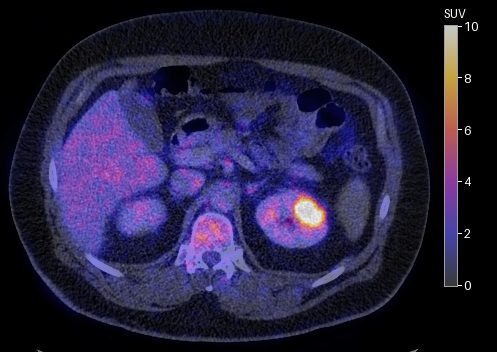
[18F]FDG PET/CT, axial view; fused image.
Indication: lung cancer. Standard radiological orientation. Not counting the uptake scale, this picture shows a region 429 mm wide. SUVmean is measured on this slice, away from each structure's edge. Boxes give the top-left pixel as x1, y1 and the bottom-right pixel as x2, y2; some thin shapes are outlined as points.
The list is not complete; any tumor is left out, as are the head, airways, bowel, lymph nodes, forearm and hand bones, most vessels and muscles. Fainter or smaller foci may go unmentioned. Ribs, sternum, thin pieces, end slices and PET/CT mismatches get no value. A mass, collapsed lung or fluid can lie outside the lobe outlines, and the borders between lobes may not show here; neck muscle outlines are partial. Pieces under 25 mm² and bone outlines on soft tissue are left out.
The slice passes through the abdomen.
The left adrenal gland is at x1=246 y1=179 x2=265 y2=194. Right adrenal gland: x1=168 y1=187 x2=182 y2=198. Gallbladder, x1=118 y1=90 x2=162 y2=151, SUVmean about 1.2, below the liver. Left kidney, x1=255 y1=188 x2=327 y2=247, SUVmean about 5.4, above the liver. Right kidney x1=117 y1=198 x2=165 y2=234: SUVmean about 2.6, similar to the liver. The liver is at x1=58 y1=81 x2=167 y2=251, SUVmean about 2.9. Pancreas, x1=268 y1=158 x2=322 y2=180 and x1=206 y1=130 x2=239 y2=152, SUVmean about 1.7, below the liver. Spleen at x1=337 y1=179 x2=368 y2=240. Stomach x1=182 y1=113 x2=218 y2=137: SUVmean about 0.7, well below the liver. The aorta is at x1=211 y1=188 x2=234 y2=211, SUVmean about 2.2, below the liver. The inferior vena cava is at x1=171 y1=168 x2=204 y2=194, SUVmean about 2.4, below the liver. Portal and splenic vein x1=175 y1=147 x2=216 y2=166 and x1=229 y1=150 x2=254 y2=171: SUVmean about 1.6, below the liver. Left deep back muscles, x1=215 y1=276 x2=294 y2=315, SUVmean about 0.9. Right deep back muscles x1=114 y1=270 x2=204 y2=306: SUVmean about 0.8. The vertebra is at x1=186 y1=212 x2=235 y2=277, SUVmean about 3.8. Right ribs at x1=49 y1=159 x2=56 y2=186 and x1=176 y1=245 x2=186 y2=263 and x1=85 y1=253 x2=119 y2=275. The left ribs are at x1=380 y1=195 x2=388 y2=217 and x1=232 y1=248 x2=250 y2=271 and x1=314 y1=267 x2=344 y2=284.
On PET there is increased uptake at x1=267 y1=208 x2=277 y2=219 and x1=291 y1=193 x2=326 y2=231, in or next to the left kidney (highest among them: peak over SUV 10, where the scale ends).